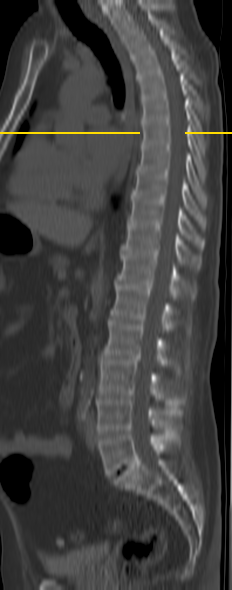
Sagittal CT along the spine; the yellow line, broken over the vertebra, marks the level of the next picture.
The line crosses the T7 vertebral body.
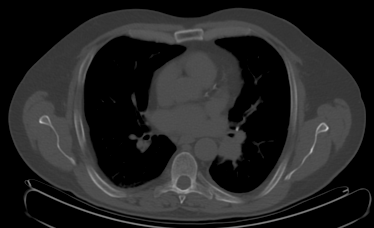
Axial CT, bone window.
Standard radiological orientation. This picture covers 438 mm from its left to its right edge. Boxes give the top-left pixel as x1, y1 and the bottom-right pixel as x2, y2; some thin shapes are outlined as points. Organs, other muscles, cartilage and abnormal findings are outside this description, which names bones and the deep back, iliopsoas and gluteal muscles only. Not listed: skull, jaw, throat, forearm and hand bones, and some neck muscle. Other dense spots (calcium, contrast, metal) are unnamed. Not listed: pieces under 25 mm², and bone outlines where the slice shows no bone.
The part of T6 is at x1=179 y1=194 x2=185 y2=202. The T7 vertebra is at outline 184,152 194,159 194,180 210,192 210,198 195,191 183,194 168,190 154,195 157,187 172,179 173,161 178,154. Left 5th rib: x1=288 y1=67 x2=296 y2=124. Left 6th rib at outline 284,162 285,166 276,183 268,192 260,196 261,192. Left 7th rib at x1=208 y1=185 x2=239 y2=202. The right 5th rib is at x1=78 y1=54 x2=91 y2=83. Right 6th rib at x1=74 y1=114 x2=85 y2=148. Right 7th rib at outline 91,170 106,184 121,192 124,196 111,196 102,190 91,178 89,173. Sternum at x1=174 y1=29 x2=203 y2=42. The left scapula is at outline 320,123 325,123 328,128 316,136 311,153 290,177 285,180 284,178 300,165 310,151 315,138 316,128. Right scapula: x1=39 y1=115 x2=75 y2=164. The left deep back muscles are at x1=186 y1=195 x2=216 y2=209. Right deep back muscles: x1=144 y1=193 x2=176 y2=208.